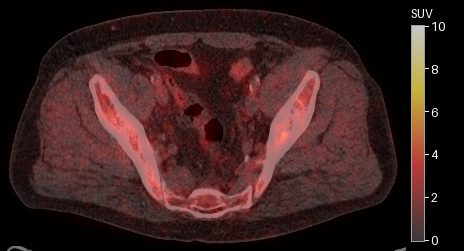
[18F]FDG PET/CT, transverse slice; PET fused with CT.
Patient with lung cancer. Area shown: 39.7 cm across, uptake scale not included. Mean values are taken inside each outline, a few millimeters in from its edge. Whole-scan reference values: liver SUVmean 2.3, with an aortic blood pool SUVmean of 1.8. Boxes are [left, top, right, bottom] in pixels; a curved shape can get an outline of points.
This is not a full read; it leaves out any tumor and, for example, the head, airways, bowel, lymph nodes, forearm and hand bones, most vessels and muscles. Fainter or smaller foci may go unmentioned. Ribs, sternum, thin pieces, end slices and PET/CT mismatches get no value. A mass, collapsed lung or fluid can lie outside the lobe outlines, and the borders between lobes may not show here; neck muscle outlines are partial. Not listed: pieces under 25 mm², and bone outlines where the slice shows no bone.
The slice passes through the pelvis.
[{"structure": "left iliac artery", "location": "[250, 74, 259, 92]"}, {"structure": "right iliac artery", "location": "[151, 71, 159, 82]"}, {"structure": "left iliac vein", "location": "[245, 91, 258, 113]"}, {"structure": "right iliac vein", "location": "[156, 82, 167, 104]"}, {"structure": "left gluteus maximus", "location": "[256, 168, 378, 216]", "uptake": "SUVmean about 0.7"}, {"structure": "right gluteus maximus", "location": "[34, 163, 166, 219]", "uptake": "SUVmean about 0.7"}, {"structure": "left gluteus medius", "location": "[288, 73, 367, 173]", "uptake": "SUVmean about 1.2"}, {"structure": "right gluteus medius", "location": "[42, 83, 130, 173]", "uptake": "SUVmean about 1.3"}, {"structure": "left gluteus minimus", "location": "[300, 71, 333, 142]", "uptake": "SUVmean about 1.2"}, {"structure": "right gluteus minimus", "location": "outline 77,74 84,77 93,112 115,139 116,147 97,139 83,124 73,92 73,77", "uptake": "SUVmean about 1.3"}, {"structure": "left iliopsoas", "location": "[259, 50, 318, 110]", "uptake": "SUVmean about 1.3"}, {"structure": "right iliopsoas", "location": "[88, 57, 152, 116]", "uptake": "SUVmean about 1.2"}, {"structure": "left ilium", "location": "outline 310,70 318,74 319,82 309,124 279,157 269,182 256,196 262,160 267,156 271,123", "uptake": "SUVmean about 2.5"}, {"structure": "right ilium", "location": "outline 94,74 104,79 122,106 141,123 158,170 159,190 155,196 143,184 133,159 97,116 90,89", "uptake": "SUVmean about 2.7"}, {"structure": "sacrum", "location": "[162, 180, 252, 216]", "uptake": "SUVmean about 2.2"}]